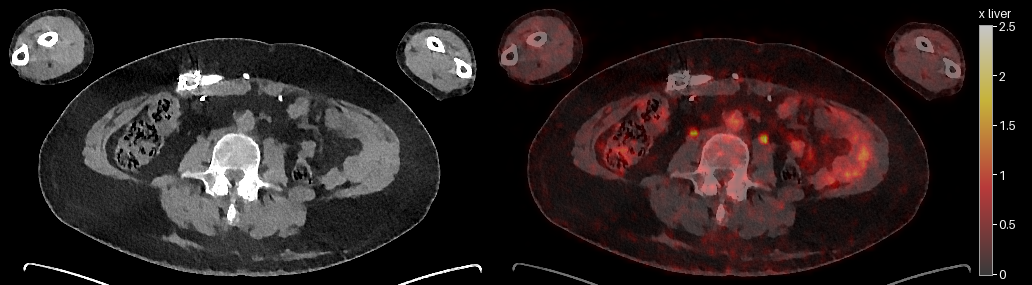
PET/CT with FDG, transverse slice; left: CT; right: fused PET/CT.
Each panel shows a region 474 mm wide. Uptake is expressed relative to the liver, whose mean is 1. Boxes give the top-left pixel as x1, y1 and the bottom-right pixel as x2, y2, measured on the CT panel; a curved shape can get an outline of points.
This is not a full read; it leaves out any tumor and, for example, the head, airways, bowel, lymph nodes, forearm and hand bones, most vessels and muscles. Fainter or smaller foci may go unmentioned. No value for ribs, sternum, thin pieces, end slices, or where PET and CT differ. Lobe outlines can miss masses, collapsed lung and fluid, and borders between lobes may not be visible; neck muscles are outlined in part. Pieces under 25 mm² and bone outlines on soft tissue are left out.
The slice passes through the abdomen.
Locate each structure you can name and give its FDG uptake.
[{"structure": "aorta", "location": "x1=236 y1=112 x2=255 y2=131", "uptake": "mean uptake 1.0 times the liver's"}, {"structure": "left deep back muscles", "location": "x1=241 y1=193 x2=301 y2=235", "uptake": "mean uptake 0.2 times the liver's"}, {"structure": "right deep back muscles", "location": "x1=164 y1=183 x2=225 y2=232", "uptake": "mean uptake 0.1 times the liver's"}, {"structure": "left psoas", "location": "x1=262 y1=139 x2=285 y2=182", "uptake": "mean uptake 0.2 times the liver's"}, {"structure": "right psoas", "location": "x1=182 y1=138 x2=209 y2=171", "uptake": "mean uptake 0.2 times the liver's"}, {"structure": "vertebrae (parts of two levels)", "location": "outline 230,134 242,135 255,143 259,179 284,190 260,187 256,197 250,200 247,186 239,183 245,176 239,168 225,168 223,176 229,183 220,180 212,194 201,180 184,177 187,172 206,171 217,143 and x1=217 y1=183 x2=226 y2=194 and x1=239 y1=184 x2=247 y2=197 and x1=228 y1=208 x2=233 y2=217", "uptake": "mean uptake 0.5 times the liver's"}]